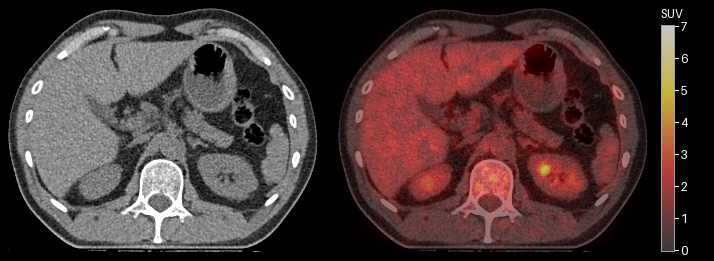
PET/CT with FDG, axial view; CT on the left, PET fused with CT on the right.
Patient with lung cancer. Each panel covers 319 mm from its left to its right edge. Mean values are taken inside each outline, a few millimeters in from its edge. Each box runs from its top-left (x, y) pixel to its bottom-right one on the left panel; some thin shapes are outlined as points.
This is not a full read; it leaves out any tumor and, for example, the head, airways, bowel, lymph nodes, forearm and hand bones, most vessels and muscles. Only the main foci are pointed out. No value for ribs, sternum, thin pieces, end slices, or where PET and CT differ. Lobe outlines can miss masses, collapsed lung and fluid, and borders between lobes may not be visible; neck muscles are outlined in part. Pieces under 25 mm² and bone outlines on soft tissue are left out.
Abdominal level.
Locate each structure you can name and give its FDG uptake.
Anatomy and uptake:
- Left adrenal: (188, 138) to (207, 148)
- Gallbladder: (86, 96) to (108, 115)
- Left kidney: (197, 153) to (257, 199); mean SUV 2.2
- Right kidney: (78, 164) to (120, 199); mean SUV 2.3
- Liver: (31, 39) to (205, 195); mean SUV 1.8
- Pancreas: (184, 109) to (233, 146) and (164, 90) to (179, 103); mean SUV 1.2
- Spleen: (261, 126) to (288, 182); mean SUV 1.4
- Stomach with its contents: (183, 43) to (236, 111); mean SUV 1.0
- Aorta: (158, 135) to (179, 155); mean SUV 1.6
- IVC: (131, 133) to (148, 143)
- Portal or splenic vein: (126, 116) to (145, 129) and (183, 118) to (190, 126)
- Left paraspinal muscles: (163, 212) to (250, 242); mean SUV 0.8
- Right paraspinal muscles: (74, 215) to (153, 239); mean SUV 0.8
- Left psoas muscle: (188, 184) to (196, 202)
- Right psoas muscle: (126, 178) to (134, 195)
- Vertebra: (126, 160) to (189, 242); mean SUV 2.4
- Right ribs: (60, 52) to (65, 57) and (32, 80) to (42, 92) and (26, 110) to (31, 122) and (26, 152) to (31, 165) and (51, 200) to (65, 211)
- Left ribs: (283, 86) to (293, 99) and (291, 115) to (294, 126) and (292, 152) to (299, 166) and (266, 195) to (277, 205)
On PET there is increased uptake at (210, 165) to (219, 174), in or next to the left kidney (SUV up to 5.5 here).